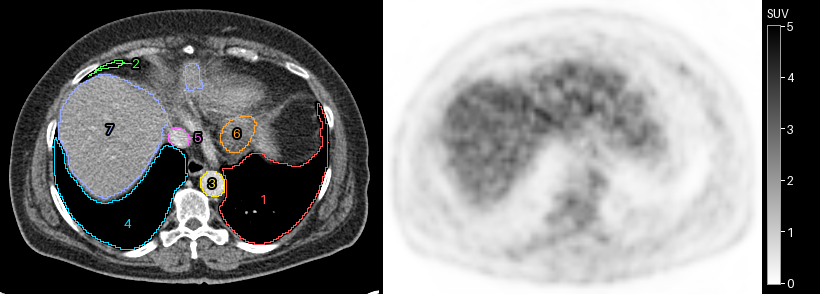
FDG PET/CT, axial view; CT on the left, PET in inverted gray scale on the right.
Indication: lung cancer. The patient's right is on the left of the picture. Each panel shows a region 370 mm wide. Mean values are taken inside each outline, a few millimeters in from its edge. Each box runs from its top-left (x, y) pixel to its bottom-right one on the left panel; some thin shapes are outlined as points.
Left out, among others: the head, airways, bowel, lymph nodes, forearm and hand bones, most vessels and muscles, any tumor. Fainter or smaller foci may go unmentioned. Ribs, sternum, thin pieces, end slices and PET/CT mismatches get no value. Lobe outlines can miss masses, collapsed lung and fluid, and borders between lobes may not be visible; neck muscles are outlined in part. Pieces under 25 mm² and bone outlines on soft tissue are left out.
Level of the lung bases and upper abdomen.
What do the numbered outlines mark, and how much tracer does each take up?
1: left lower lobe, SUVmean about 0.4
2: right middle lobe
3: aorta, SUVmean about 2.0
4: right lower lobe, SUVmean about 0.5
5: inferior vena cava, SUVmean about 1.7
6: myocardium
7: liver, SUVmean about 2.6
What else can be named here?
Right atrium: (179, 113) to (190, 124)
Right ventricle: (195, 77) to (262, 113)
Left deep back muscles: (199, 239) to (238, 264); SUVmean about 1.0
Right deep back muscles: (151, 240) to (188, 265); SUVmean about 0.9
Vertebrae (parts of two levels): (163, 190) to (223, 246) and (190, 242) to (195, 253); SUVmean about 2.0
Right ribs: (72, 65) to (96, 84) and (48, 122) to (54, 150) and (51, 186) to (79, 232) and (160, 231) to (167, 240) and (126, 240) to (156, 256)
Left ribs: (288, 63) to (308, 78) and (323, 106) to (333, 128) and (319, 169) to (330, 199) and (218, 230) to (228, 241) and (235, 242) to (273, 252)